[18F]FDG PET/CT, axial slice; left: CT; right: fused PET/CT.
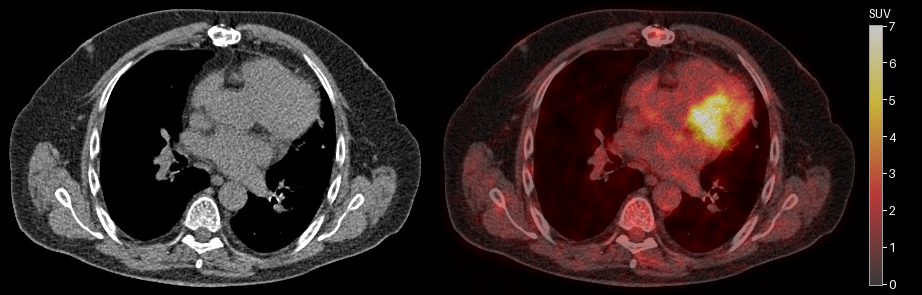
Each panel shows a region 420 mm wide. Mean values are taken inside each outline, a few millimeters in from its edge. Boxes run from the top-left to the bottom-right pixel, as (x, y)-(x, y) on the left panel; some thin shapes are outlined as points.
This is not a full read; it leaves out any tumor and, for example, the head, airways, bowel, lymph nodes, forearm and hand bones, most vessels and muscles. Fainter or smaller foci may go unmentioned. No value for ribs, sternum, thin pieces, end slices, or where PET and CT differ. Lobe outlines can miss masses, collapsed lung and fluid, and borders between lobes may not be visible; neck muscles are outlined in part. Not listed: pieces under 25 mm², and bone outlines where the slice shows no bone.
The slice passes through the chest.
Left lower lobe, (232, 155)-(331, 252), SUVmean 0.7. Right lower lobe (101, 143)-(208, 240): SUVmean 0.6. The right middle lobe is at (102, 50)-(212, 155), SUVmean 0.7. Left upper lobe, outline (321, 89) (328, 96) (334, 120) (332, 155) (312, 154) (282, 177) (269, 177) (269, 170) (286, 155) (294, 153) (310, 136) (306, 133) (313, 123) (319, 124) (323, 120), SUVmean 0.8. Right upper lobe at outline (158, 52) (185, 52) (174, 74) (147, 71) (119, 89) (109, 100) (122, 76) (144, 58) and (102, 135)-(115, 146). Myocardium, (256, 83)-(317, 146), SUVmean 5.2. The left atrium is at (204, 130)-(268, 174), SUVmean 1.8. The right atrium is at (190, 78)-(217, 115), SUVmean 1.8. Left ventricle: (283, 104)-(299, 123). The right ventricle is at (213, 58)-(297, 103), SUVmean 1.6. Aorta (207, 90)-(251, 128) and (218, 183)-(248, 211): SUVmean 1.8. Left deep back muscles, (206, 250)-(243, 271), SUVmean 1.5. Right deep back muscles (158, 246)-(194, 263): SUVmean 1.0. The left scapula is at (319, 194)-(363, 239). Right scapula at outline (60, 188) (67, 192) (76, 217) (91, 231) (101, 234) (101, 237) (97, 237) (85, 229) (76, 220) (71, 210) (59, 201) (55, 193). Sternum: (209, 26)-(240, 45). Vertebrae (parts of two levels) (186, 198)-(218, 231) and (183, 237)-(222, 252) and (196, 260)-(202, 266): SUVmean 2.2. The right ribs are at (99, 64)-(129, 109) and (90, 130)-(98, 159) and (89, 169)-(98, 196) and (96, 209)-(121, 243). The left ribs are at (304, 55)-(334, 102) and (336, 136)-(343, 165) and (327, 178)-(339, 203) and (293, 217)-(322, 252).